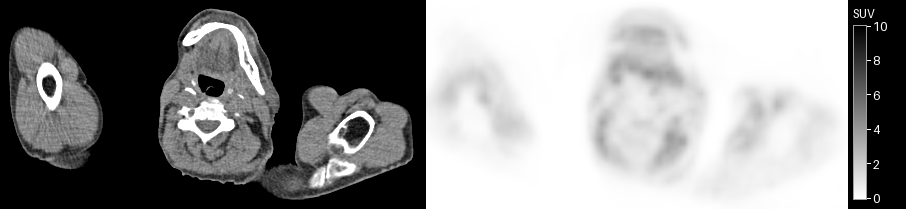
18F-FDG PET/CT, axial view; left: CT; right: PET, darker meaning more uptake.
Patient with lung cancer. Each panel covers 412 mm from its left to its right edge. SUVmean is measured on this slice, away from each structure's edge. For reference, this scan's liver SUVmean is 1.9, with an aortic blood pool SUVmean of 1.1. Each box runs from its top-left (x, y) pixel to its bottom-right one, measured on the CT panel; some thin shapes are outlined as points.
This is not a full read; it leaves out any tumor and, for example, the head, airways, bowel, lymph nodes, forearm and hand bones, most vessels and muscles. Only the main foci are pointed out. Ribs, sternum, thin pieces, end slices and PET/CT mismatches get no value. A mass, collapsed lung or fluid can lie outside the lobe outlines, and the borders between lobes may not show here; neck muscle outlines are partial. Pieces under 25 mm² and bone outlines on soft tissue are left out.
Level of the middle cervical spine.
| Structure | Location | Uptake |
|---|---|---|
| left clavicle | (313, 169) to (324, 184) | - |
| left humerus | (328, 111) to (373, 154) | mean SUV 0.4 |
| right humerus | (37, 62) to (61, 110) | mean SUV 1.5 |
| left scapula | (326, 158) to (355, 178) | mean SUV 0.6 |
| cervical vertebra | (178, 100) to (234, 142) | mean SUV 0.9 |
An area of increased uptake lies at the level of the middle of the neck, left of the midline, in front of the spine, covering (183, 54) to (256, 85); SUV up to 4.3 here. There is a focus of increased uptake at the level of the middle of the neck, left of the midline, behind the spine (SUV up to 3.7 here), at (229, 128) to (259, 164). A focus of increased uptake lies at the level of the middle of the neck, right of the midline, next to the spine, at (170, 116) to (181, 154); SUV up to 3.6 here. Focal uptake at the level of the middle of the neck, over 4 cm in front of the spine, at (208, 28) to (237, 42): SUV up to 3.2 here.